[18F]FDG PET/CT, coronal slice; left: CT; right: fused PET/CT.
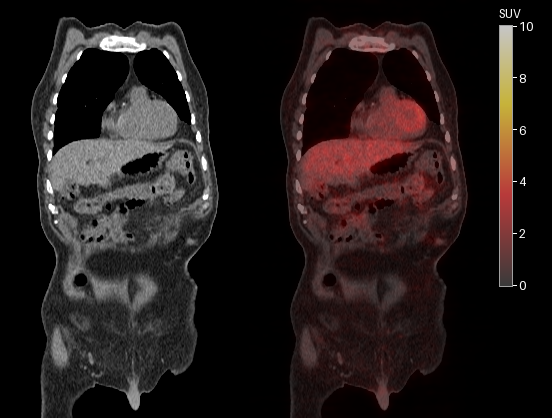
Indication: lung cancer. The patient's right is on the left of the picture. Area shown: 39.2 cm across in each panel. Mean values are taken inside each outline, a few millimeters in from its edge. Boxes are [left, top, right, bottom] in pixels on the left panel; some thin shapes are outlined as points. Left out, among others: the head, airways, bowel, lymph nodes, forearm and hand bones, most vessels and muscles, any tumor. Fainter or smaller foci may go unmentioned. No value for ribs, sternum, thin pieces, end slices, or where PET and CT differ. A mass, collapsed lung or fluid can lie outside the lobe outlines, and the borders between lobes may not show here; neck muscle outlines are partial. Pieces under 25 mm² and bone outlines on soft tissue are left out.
The plane lies in the front part of the trunk.
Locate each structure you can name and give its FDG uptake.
Outlined structures:
- Liver: [51, 139, 169, 190]; SUVmean 2.4
- Right middle lobe: [53, 103, 107, 151]; SUVmean 0.4, well below the liver
- Left upper lobe: [134, 49, 190, 123]; SUVmean 0.3, well below the liver
- Right upper lobe: [57, 49, 127, 108]; SUVmean 0.3, well below the liver
- Stomach: [117, 150, 167, 177] and [104, 180, 110, 185]; SUVmean 1.0, below the liver
- Myocardium: [141, 99, 177, 138]; SUVmean 2.3, similar to the liver
- Right atrium: [100, 103, 114, 128]
- Left ventricle: [149, 105, 173, 134]; SUVmean 2.7, similar to the liver
- Right ventricle: [114, 88, 154, 140]; SUVmean 1.7, below the liver
- Sternum: [107, 36, 141, 51]
- Right ribs: [76, 52, 80, 59] and [62, 75, 65, 83] and [53, 94, 56, 104] and [50, 114, 54, 123] and [48, 131, 51, 138] and [48, 150, 50, 158] and [46, 180, 51, 192] and [48, 204, 56, 213]
- Left ribs: [163, 51, 168, 57] and [176, 71, 180, 80] and [185, 92, 188, 100] and [191, 114, 193, 123] and [196, 131, 199, 141] and [202, 156, 206, 168]